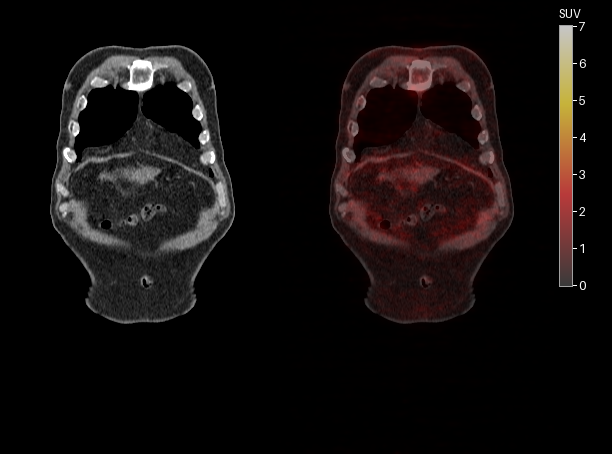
[18F]FDG PET/CT, coronal view; left: CT; right: fused PET/CT.
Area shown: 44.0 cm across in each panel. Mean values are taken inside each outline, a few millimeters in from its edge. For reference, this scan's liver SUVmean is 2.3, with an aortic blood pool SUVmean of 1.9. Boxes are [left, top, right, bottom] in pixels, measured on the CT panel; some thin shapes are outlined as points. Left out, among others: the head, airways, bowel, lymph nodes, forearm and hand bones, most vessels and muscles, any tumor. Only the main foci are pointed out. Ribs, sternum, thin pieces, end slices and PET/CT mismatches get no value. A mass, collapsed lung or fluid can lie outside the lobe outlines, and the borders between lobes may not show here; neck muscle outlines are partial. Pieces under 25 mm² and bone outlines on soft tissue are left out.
The plane lies in the front part of the trunk.
[{"structure": "liver", "location": "[131, 171, 158, 183]"}, {"structure": "right lower lobe", "location": "[76, 148, 81, 155]"}, {"structure": "right middle lobe", "location": "[75, 111, 134, 149]", "uptake": "SUVmean 0.3, well below the liver"}, {"structure": "left upper lobe", "location": "[142, 86, 199, 147]", "uptake": "SUVmean 0.2, well below the liver"}, {"structure": "right upper lobe", "location": "[85, 88, 137, 119]", "uptake": "SUVmean 0.3, well below the liver"}, {"structure": "sternum", "location": "[128, 60, 152, 91]"}, {"structure": "right ribs", "location": "[92, 79, 95, 85] and [78, 96, 86, 110] and [68, 120, 78, 134] and [64, 148, 72, 160]"}, {"structure": "left ribs", "location": "[193, 105, 201, 119] and [199, 131, 207, 142] and [204, 154, 213, 162]"}]